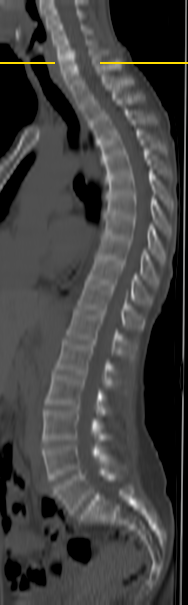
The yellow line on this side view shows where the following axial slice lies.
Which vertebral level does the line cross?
The line runs through the body of C6.
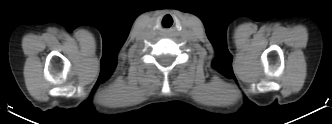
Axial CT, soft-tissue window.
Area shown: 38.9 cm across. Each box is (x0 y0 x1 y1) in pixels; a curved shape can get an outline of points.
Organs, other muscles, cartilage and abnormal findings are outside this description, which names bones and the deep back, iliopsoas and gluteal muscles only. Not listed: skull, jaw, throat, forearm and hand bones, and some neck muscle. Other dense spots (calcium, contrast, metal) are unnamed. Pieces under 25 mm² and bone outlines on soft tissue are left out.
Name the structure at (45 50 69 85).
Right humerus.
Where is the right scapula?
At (51 84 71 94).
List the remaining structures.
C6: (142 39 190 54) and (158 57 186 77)
Left humerus: (262 44 283 76)
Part of C7: (142 55 158 65) and (162 78 169 92) and (177 54 186 58)
Left paraspinal muscles (part): (172 73 189 89)
Right paraspinal muscles (part): (138 70 158 89)
Left scapula: (260 81 278 88)